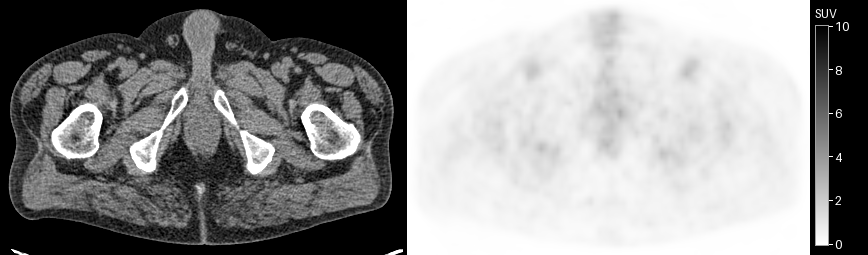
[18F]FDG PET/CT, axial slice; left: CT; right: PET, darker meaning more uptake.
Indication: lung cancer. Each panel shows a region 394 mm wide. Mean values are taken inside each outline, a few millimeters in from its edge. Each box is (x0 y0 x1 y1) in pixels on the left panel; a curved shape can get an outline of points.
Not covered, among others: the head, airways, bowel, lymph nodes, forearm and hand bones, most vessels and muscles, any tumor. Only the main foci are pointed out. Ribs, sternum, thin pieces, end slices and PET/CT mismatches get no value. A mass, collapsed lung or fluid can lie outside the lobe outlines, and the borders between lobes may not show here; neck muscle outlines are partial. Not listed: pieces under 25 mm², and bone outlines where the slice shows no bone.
Pelvic level.
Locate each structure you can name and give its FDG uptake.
Left gluteus maximus (219 160 373 225): mean SUV 0.6. Right gluteus maximus, (30 160 183 225), mean SUV 0.5. The left iliopsoas muscle is at (302 83 320 102), mean SUV 1.0. Right iliopsoas muscle (87 78 107 103): mean SUV 0.9. Left ischiopubic ramus and ischium outline 217,89 226,96 238,128 273,147 272,157 260,172 253,174 247,168 247,153 241,138 214,103 214,90: mean SUV 1.5. Right ischiopubic ramus and ischium, outline 182,87 186,89 186,103 163,130 156,147 155,168 142,171 131,157 130,147 164,125 171,101, mean SUV 1.4. Coccyx or lowest sacrum: (197 186 203 192). Left femur, (301 103 359 159), mean SUV 1.1. Right femur (51 103 102 158): mean SUV 1.1.